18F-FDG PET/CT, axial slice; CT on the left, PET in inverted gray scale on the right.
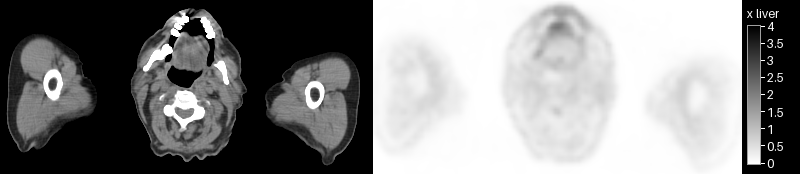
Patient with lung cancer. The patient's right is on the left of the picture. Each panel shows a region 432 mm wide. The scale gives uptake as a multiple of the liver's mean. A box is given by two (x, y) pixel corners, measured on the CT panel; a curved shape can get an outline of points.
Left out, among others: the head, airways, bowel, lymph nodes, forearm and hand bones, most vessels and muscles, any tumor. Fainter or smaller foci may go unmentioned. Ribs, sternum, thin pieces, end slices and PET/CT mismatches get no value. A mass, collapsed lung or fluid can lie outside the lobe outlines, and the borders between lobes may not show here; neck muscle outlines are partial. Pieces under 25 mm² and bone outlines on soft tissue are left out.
Level of the upper cervical spine.
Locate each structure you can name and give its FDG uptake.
The left humerus is at (305, 81)-(324, 108), mean uptake 0.5 times the liver's. The right humerus is at (44, 69)-(61, 99), mean uptake 0.3 times the liver's. Cervical vertebrae (parts of two levels) at (176, 91)-(193, 100) and outline (194, 98) (196, 104) (203, 109) (203, 115) (189, 121) (185, 128) (180, 130) (180, 123) (172, 115) (167, 115) (164, 108) (167, 105) (171, 106) (175, 100) (185, 104).
A focus of increased uptake lies at the level of the upper neck, over 4 cm in front of the spine, near the midline, at (176, 18)-(197, 36); peak uptake 2.1 times the liver's mean. There is a focus of increased uptake at the level of the upper neck, over 4 cm in front of the spine, near the midline (peak uptake 1.5 times the liver's mean), at (181, 9)-(194, 16).